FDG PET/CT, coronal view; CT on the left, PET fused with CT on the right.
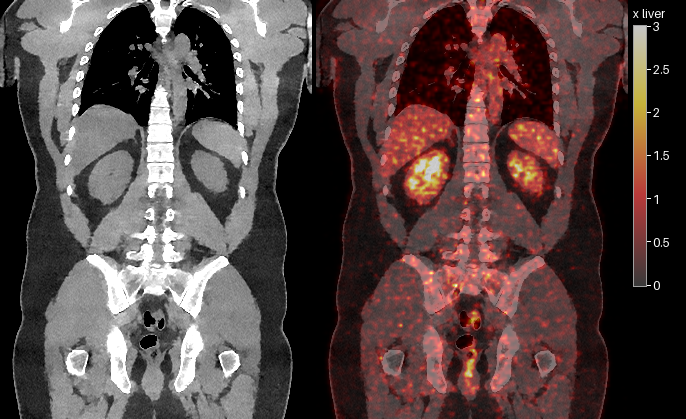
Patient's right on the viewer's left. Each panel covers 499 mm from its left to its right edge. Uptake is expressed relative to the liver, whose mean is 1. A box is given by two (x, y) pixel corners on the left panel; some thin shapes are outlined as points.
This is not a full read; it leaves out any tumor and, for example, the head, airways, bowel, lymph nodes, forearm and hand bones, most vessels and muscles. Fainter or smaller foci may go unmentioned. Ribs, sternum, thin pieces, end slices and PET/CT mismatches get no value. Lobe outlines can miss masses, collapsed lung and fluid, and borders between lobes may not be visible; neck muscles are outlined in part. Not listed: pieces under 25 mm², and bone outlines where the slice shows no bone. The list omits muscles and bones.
The plane lies in the back part of the trunk.
| Structure | Location | Uptake |
|---|---|---|
| right adrenal gland | (132, 136)-(135, 142) | - |
| left kidney | (191, 149)-(228, 190) | mean uptake 1.5 times the liver's |
| right kidney | (88, 149)-(132, 202) | mean uptake 2.1 times the liver's |
| liver | (72, 106)-(135, 174) | here 1.0 times the whole liver's mean |
| left lower lobe | (185, 74)-(237, 125) | mean uptake 0.3 times the liver's |
| right lower lobe | (79, 63)-(157, 124) | mean uptake 0.3 times the liver's |
| right middle lobe | (86, 63)-(128, 77) | mean uptake 0.3 times the liver's |
| left upper lobe | (174, 6)-(234, 80) | mean uptake 0.3 times the liver's |
| right upper lobe | (91, 4)-(156, 67) | mean uptake 0.3 times the liver's |
| spleen | (192, 119)-(240, 167) | mean uptake 1.0 times the liver's |
| aorta | (173, 74)-(187, 122) and (174, 34)-(189, 57) | mean uptake 0.9 times the liver's |
| pulmonary artery | (183, 53)-(196, 63) | - |
On PET there is increased uptake at (194, 160)-(206, 172), (197, 174)-(201, 177) and (209, 171)-(219, 180), in or next to the left kidney (highest among them: peak over 3 x liver, where the scale ends). On PET there is increased uptake at (92, 178)-(101, 189) and (98, 155)-(125, 192), in or next to the right kidney (highest among them: peak over 3 x liver, where the scale ends).
Further areas of uptake in the abdomen or pelvis: (149, 359)-(157, 375); peak uptake 2.9 times the liver's mean.